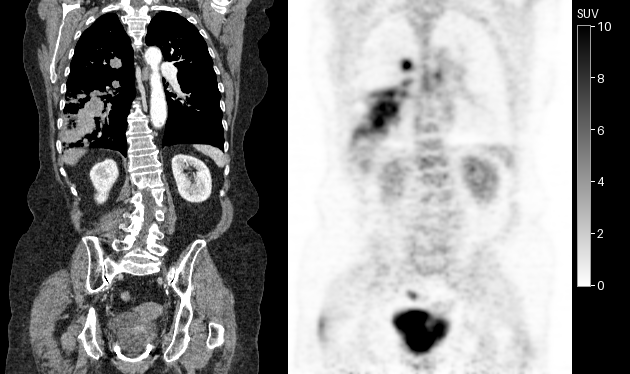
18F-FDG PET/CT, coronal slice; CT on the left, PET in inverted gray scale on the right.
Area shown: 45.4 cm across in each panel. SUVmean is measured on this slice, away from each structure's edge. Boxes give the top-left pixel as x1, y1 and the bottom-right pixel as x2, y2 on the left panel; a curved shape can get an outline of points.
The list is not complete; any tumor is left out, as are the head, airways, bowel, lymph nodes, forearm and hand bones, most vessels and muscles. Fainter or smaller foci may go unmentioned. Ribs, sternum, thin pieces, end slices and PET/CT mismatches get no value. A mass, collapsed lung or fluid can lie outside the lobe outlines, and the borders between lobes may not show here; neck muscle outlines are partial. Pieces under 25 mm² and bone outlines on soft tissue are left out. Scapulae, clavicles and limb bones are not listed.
The plane lies in the back part of the trunk.
Structures:
Left kidney: x1=172 y1=154 x2=210 y2=201; SUVmean 3.6
Right kidney: x1=90 y1=159 x2=117 y2=201; SUVmean 3.3
Liver: x1=64 y1=149 x2=82 y2=163
Left lower lobe: x1=162 y1=76 x2=223 y2=149; SUVmean 0.5
Right lower lobe: outline 130,63 132,64 133,93 126,115 124,156 115,148 90,145 95,137 99,138 102,135 104,124 110,129 109,121 112,119 113,102 121,96 118,87 124,80 118,78 112,82 111,86 102,86 86,91 80,88 79,90 82,92 76,92 75,97 66,95 66,93 68,91 70,94 75,88 104,74 112,71 123,71 and x1=64 y1=98 x2=86 y2=113 and x1=85 y1=135 x2=93 y2=140 and x1=75 y1=140 x2=81 y2=145 and x1=69 y1=143 x2=73 y2=146; SUVmean 1.2
Left upper lobe: x1=146 y1=11 x2=214 y2=76; SUVmean 0.6
Right upper lobe: x1=67 y1=13 x2=131 y2=90; SUVmean 0.6
Spleen: x1=194 y1=144 x2=224 y2=166; SUVmean 2.5
Aorta: x1=144 y1=47 x2=165 y2=126; SUVmean 2.6
Pulmonary artery: x1=162 y1=63 x2=178 y2=88; SUVmean 2.4
Left gluteus maximus: x1=225 y1=297 x2=233 y2=334 and x1=227 y1=336 x2=232 y2=348
Right gluteus maximus: x1=33 y1=269 x2=67 y2=373; SUVmean 1.1 outside the focus
Left gluteus medius: x1=193 y1=250 x2=227 y2=322; SUVmean 1.1
Right gluteus medius: x1=71 y1=242 x2=86 y2=294; SUVmean 1.1
Left psoas: x1=166 y1=185 x2=175 y2=229
Right psoas: x1=121 y1=176 x2=128 y2=197
Left hip bone: outline 196,239 202,239 204,244 197,251 190,269 190,321 187,327 189,339 178,357 166,361 163,355 173,339 177,312 181,301 179,293 171,283 174,279 176,268; SUVmean 1.1
Right hip bone: x1=82 y1=236 x2=107 y2=292 and x1=78 y1=308 x2=101 y2=358; SUVmean 1.2
Sacrum: x1=104 y1=256 x2=160 y2=282 and x1=165 y1=267 x2=173 y2=282; SUVmean 2.5
Vertebrae (parts of 14 levels): x1=121 y1=0 x2=129 y2=1 and x1=144 y1=0 x2=151 y2=1 and x1=116 y1=2 x2=146 y2=18 and x1=146 y1=2 x2=150 y2=3 and x1=127 y1=19 x2=145 y2=31 and x1=130 y1=33 x2=143 y2=43 and x1=135 y1=45 x2=140 y2=47 and x1=128 y1=105 x2=145 y2=117 and x1=126 y1=119 x2=150 y2=133 and x1=127 y1=135 x2=155 y2=151 and x1=128 y1=151 x2=160 y2=169 and x1=130 y1=170 x2=162 y2=186 and x1=152 y1=189 x2=164 y2=204 and x1=128 y1=193 x2=140 y2=203 and x1=124 y1=204 x2=143 y2=224 and x1=155 y1=211 x2=164 y2=219 and x1=119 y1=217 x2=140 y2=235 and x1=149 y1=224 x2=164 y2=238 and x1=112 y1=234 x2=134 y2=249 and x1=146 y1=237 x2=167 y2=255 and x1=127 y1=249 x2=156 y2=259; SUVmean 3.0 away from the focus
Right ribs: x1=102 y1=4 x2=117 y2=10 and x1=121 y1=15 x2=125 y2=21 and x1=87 y1=16 x2=93 y2=22 and x1=74 y1=31 x2=80 y2=38 and x1=69 y1=49 x2=73 y2=57 and x1=65 y1=67 x2=68 y2=75 and x1=61 y1=84 x2=65 y2=92 and x1=60 y1=99 x2=64 y2=109 and x1=57 y1=118 x2=61 y2=126 and x1=57 y1=140 x2=60 y2=152 and x1=60 y1=167 x2=65 y2=174 and x1=71 y1=187 x2=76 y2=194
Left ribs: x1=152 y1=5 x2=179 y2=11 and x1=147 y1=16 x2=149 y2=21 and x1=188 y1=17 x2=195 y2=22 and x1=199 y1=29 x2=206 y2=36 and x1=208 y1=47 x2=213 y2=56 and x1=213 y1=66 x2=219 y2=73 and x1=218 y1=82 x2=223 y2=91 and x1=220 y1=101 x2=223 y2=110 and x1=222 y1=119 x2=226 y2=129 and x1=224 y1=140 x2=227 y2=150 and x1=224 y1=165 x2=228 y2=173
Increased uptake in or close to the left kidney lies at x1=179 y1=164 x2=187 y2=173, x1=183 y1=179 x2=190 y2=185 and x1=190 y1=173 x2=200 y2=191; brightest of these: peak SUV 6.3 in this picture.
There is a focus of increased uptake in the right lung field, in or next to the right upper lobe (peak above SUV 10, the top of the scale), at x1=112 y1=59 x2=125 y2=71. Increased uptake in the right lung field, in or next to the right lower lobe covers x1=65 y1=79 x2=123 y2=138 (peak above SUV 10, the top of the scale). Focal uptake in the chest, near the midline, next to the aorta and the right lower lobe, at x1=133 y1=69 x2=153 y2=91: peak SUV 6.9 in this picture. A focus of increased uptake lies in the spine, at x1=133 y1=158 x2=144 y2=167; peak SUV 5.8 in this picture. Focal uptake at the edge of the right gluteus maximus, at x1=32 y1=322 x2=34 y2=327: peak SUV 4.9 in this picture.
Further areas of uptake in the abdomen or pelvis: x1=104 y1=308 x2=160 y2=355 and x1=121 y1=292 x2=127 y2=297; brightest of these: peak above SUV 10, the top of the scale.